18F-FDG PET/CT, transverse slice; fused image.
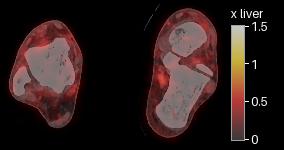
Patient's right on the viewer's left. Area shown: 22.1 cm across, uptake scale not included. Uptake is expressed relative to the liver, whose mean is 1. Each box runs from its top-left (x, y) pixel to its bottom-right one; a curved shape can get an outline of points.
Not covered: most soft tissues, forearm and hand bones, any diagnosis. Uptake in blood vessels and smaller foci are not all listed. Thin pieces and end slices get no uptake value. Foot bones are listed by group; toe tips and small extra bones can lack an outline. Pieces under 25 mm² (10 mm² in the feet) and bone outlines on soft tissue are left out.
The slice passes through the ankles or feet.
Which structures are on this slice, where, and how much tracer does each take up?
| Structure | Location | Uptake |
|---|---|---|
| right fibula | (13, 67) to (32, 95) | mean uptake 0.1 times the liver's |
| left tarsal bones | (156, 19) to (212, 129) | mean uptake 0.1 times the liver's |
| right tarsal bones | (25, 38) to (73, 93) | mean uptake 0.1 times the liver's |